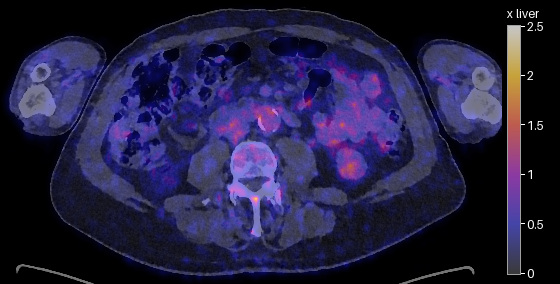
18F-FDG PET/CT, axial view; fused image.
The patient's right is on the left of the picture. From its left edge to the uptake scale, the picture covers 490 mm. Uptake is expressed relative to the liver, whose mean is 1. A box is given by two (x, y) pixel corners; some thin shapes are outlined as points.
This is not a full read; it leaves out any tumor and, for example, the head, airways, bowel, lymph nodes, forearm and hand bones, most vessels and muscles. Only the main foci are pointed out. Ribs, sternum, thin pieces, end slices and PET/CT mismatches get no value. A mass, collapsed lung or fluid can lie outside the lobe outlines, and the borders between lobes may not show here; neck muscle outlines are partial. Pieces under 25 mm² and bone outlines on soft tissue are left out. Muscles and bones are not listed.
Abdomen.
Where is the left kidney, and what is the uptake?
At (337, 150)-(367, 178); mean uptake 1.0 times the liver's.
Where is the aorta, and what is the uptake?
At (259, 112)-(281, 130); mean uptake 0.8 times the liver's.
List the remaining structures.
Liver: (111, 127)-(124, 153)
Inferior vena cava: (223, 120)-(248, 140); mean uptake 0.8 times the liver's